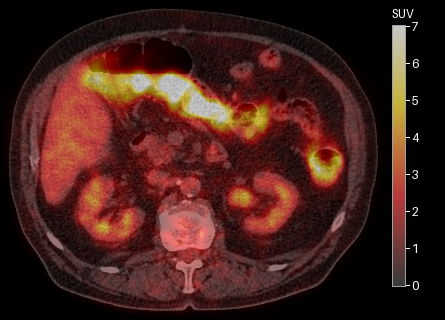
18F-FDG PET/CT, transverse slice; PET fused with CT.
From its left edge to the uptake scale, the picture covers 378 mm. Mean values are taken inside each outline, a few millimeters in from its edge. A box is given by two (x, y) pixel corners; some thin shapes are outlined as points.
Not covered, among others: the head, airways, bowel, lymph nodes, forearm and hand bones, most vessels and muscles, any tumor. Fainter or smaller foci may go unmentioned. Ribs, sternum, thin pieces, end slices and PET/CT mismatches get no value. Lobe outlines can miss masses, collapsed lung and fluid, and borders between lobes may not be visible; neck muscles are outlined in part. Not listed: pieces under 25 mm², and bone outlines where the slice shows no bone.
Abdominal level.
Outlined structures:
- Left kidney: (244, 171)-(298, 233); SUVmean 2.9
- Right kidney: (77, 174)-(144, 241); SUVmean 3.1
- Liver: (40, 63)-(110, 204); SUVmean 2.7
- Pancreas: (147, 134)-(178, 164); SUVmean 1.8
- Aorta: (179, 176)-(200, 196); SUVmean 2.1
- Inferior vena cava: (148, 170)-(167, 184)
- Left deep back muscles: (196, 262)-(267, 296); SUVmean 0.8
- Right deep back muscles: (99, 267)-(181, 296); SUVmean 0.9
- Left psoas: (217, 239)-(223, 247)
- Right psoas: (154, 239)-(158, 249)
- Vertebra: (161, 214)-(213, 250) and (176, 260)-(201, 292); SUVmean 2.2
- Right ribs: (30, 157)-(38, 169) and (47, 233)-(61, 247) and (100, 267)-(116, 272)
- Left ribs: (331, 211)-(344, 230) and (270, 263)-(286, 269)
On PET there is increased uptake at (235, 192)-(248, 201), in or next to the left kidney (peak SUV 4.7 in this picture). Increased uptake in or close to the right kidney lies at (97, 223)-(107, 231); peak SUV 4.8 in this picture.
There is increased uptake outside the named organs at (308, 151)-(340, 180) and (242, 106)-(266, 128) (highest among them: peak above SUV 7, the top of the scale). Uptake is also increased at (82, 65)-(238, 128) (peak above SUV 7, the top of the scale).